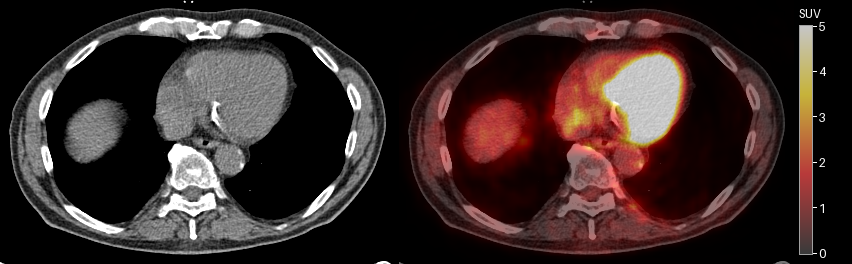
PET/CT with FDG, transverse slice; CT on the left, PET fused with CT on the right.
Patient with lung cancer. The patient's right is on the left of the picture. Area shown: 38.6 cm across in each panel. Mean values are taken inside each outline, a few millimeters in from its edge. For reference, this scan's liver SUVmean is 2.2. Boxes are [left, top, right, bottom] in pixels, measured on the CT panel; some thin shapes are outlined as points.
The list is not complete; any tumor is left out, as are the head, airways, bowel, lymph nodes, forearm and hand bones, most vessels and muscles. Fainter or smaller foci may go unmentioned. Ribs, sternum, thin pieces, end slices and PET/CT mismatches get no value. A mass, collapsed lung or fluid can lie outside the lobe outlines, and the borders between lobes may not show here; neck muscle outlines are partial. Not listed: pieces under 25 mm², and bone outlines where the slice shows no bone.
Level of the lung bases and upper abdomen.
The liver is at [74, 107, 110, 157]. Left lower lobe, [226, 93, 351, 219], SUVmean 0.3, well below the liver. The right lower lobe is at [46, 103, 173, 222], SUVmean 0.4, well below the liver. Right middle lobe [52, 36, 181, 115]: SUVmean 0.3, well below the liver. Left upper lobe outline 272,33 301,41 333,73 342,92 314,95 292,106 297,88 294,70 285,50 266,37: SUVmean 0.1, well below the liver. The myocardium is at outline 257,55 276,56 284,63 290,76 290,91 284,111 273,128 259,137 242,139 232,130 259,126 279,100 283,86 279,67 271,62 252,66 236,89 219,104 216,114 212,111 211,100 235,70, above SUV 5, the top of the scale. Left atrium at [220, 121, 228, 128]. Right atrium [155, 75, 205, 132]: SUVmean 2.1, similar to the liver. Left ventricle, [217, 63, 282, 129], above SUV 5, the top of the scale. The right ventricle is at [182, 49, 257, 102], SUVmean 3.1, above the liver. Aorta, [215, 144, 244, 175], SUVmean 1.6, below the liver. Inferior vena cava at [163, 124, 193, 139]. Left deep back muscles [198, 213, 248, 239]: SUVmean 0.8. The right deep back muscles are at [140, 213, 187, 237], SUVmean 0.5. Sternum: [188, 25, 221, 39]. The vertebrae (parts of two levels) are at [169, 146, 214, 189] and [157, 197, 216, 216] and [218, 207, 224, 212] and [189, 218, 196, 239], SUVmean 0.8. The right ribs are at [66, 43, 96, 68] and [40, 90, 51, 119] and [41, 147, 53, 172] and outline 66,206 74,207 100,223 124,229 106,232 94,228 72,216. The left ribs are at [314, 47, 338, 71] and [348, 86, 359, 109] and [345, 132, 354, 157] and [214, 182, 225, 197] and [302, 186, 333, 217] and [275, 224, 287, 228].